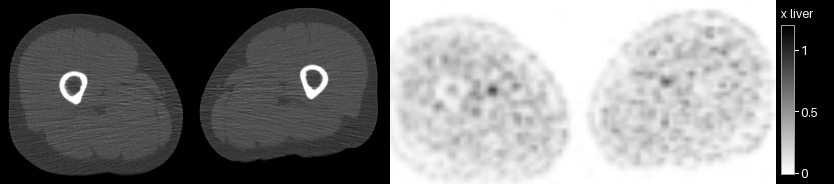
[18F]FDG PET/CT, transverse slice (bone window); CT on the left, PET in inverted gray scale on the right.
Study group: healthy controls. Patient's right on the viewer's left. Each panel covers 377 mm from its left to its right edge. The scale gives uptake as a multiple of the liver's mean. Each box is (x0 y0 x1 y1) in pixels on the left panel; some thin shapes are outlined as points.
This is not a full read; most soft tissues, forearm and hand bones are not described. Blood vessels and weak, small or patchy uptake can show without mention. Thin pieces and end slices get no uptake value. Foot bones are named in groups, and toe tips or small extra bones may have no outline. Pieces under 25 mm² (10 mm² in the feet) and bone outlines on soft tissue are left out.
Thigh level.
Left femur (299 63 328 99): mean uptake 0.2 times the liver's. Right femur (58 69 87 105): mean uptake 0.2 times the liver's.